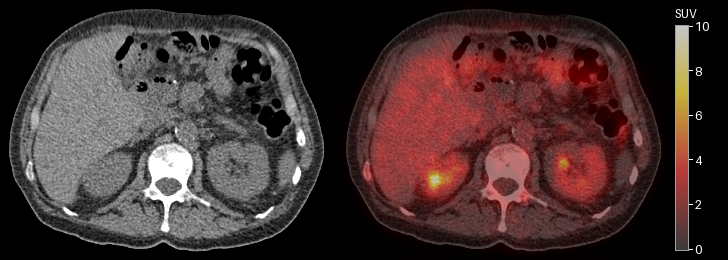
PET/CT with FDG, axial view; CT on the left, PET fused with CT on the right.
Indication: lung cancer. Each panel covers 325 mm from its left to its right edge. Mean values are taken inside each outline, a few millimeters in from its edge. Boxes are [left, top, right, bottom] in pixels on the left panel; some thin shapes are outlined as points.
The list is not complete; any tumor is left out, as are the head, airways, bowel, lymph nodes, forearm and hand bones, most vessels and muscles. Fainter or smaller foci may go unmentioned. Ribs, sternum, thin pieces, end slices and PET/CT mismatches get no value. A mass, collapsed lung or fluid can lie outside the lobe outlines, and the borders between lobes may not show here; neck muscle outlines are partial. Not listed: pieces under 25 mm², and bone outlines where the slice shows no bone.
The slice passes through the abdomen.
| Structure | Location | Uptake |
|---|---|---|
| right adrenal gland | [131, 133, 147, 144] | - |
| left kidney | [208, 142, 269, 200] | SUVmean 2.9 |
| right kidney | [82, 152, 132, 195] | SUVmean 4.4 |
| liver | [34, 33, 144, 203] | SUVmean 2.6 |
| pancreas | [220, 116, 241, 131] | - |
| spleen | [279, 150, 295, 184] | - |
| aorta | [174, 121, 198, 143] | SUVmean 1.9 |
| inferior vena cava | [140, 105, 167, 131] | SUVmean 2.0 |
| left deep back muscles | [171, 204, 235, 237] | SUVmean 0.9 |
| right deep back muscles | [100, 199, 161, 234] | SUVmean 1.0 |
| left psoas | [194, 159, 199, 188] | - |
| right psoas | [136, 159, 144, 184] | - |
| vertebra | outline 163,144 186,148 192,159 186,188 207,202 192,197 171,201 167,231 162,229 163,201 151,198 145,191 153,183 148,158 154,148 | SUVmean 2.0 |
| right ribs | [26, 161, 33, 178] and [63, 207, 75, 214] | - |
| left ribs | [297, 130, 304, 144] and [293, 167, 299, 183] and [256, 207, 273, 217] | - |
Increased uptake in or close to the left kidney lies at [222, 157, 231, 170]; peak SUV 6.1 in this picture. Increased uptake in or close to the right kidney lies at [88, 166, 123, 191]; peak SUV 9.4 in this picture.